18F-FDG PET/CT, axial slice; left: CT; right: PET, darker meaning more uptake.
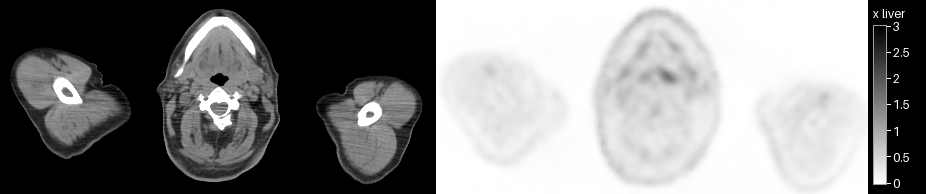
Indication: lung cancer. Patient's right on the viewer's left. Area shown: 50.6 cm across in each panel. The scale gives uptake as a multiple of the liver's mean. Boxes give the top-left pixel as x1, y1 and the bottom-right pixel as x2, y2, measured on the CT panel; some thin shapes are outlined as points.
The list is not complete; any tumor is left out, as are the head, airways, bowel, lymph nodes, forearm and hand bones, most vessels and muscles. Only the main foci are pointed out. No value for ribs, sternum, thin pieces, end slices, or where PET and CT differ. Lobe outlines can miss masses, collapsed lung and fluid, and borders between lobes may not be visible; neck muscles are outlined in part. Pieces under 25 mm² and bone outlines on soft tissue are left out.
Level of the upper cervical spine.
Left humerus, x1=358 y1=103 x2=381 y2=125, mean uptake 0.4 times the liver's. Right humerus, x1=54 y1=78 x2=81 y2=103, mean uptake 0.3 times the liver's. Cervical vertebrae (parts of two levels) at x1=198 y1=88 x2=241 y2=115 and x1=213 y1=115 x2=229 y2=129.
Focal uptake at the level of the upper neck, left of the midline, in front of the spine, at x1=227 y1=72 x2=237 y2=80: peak uptake 1.7 times the liver's mean.